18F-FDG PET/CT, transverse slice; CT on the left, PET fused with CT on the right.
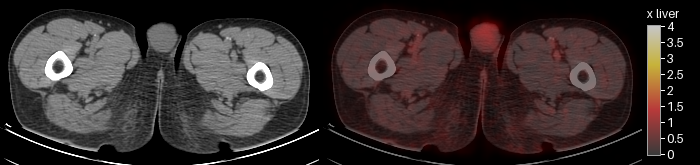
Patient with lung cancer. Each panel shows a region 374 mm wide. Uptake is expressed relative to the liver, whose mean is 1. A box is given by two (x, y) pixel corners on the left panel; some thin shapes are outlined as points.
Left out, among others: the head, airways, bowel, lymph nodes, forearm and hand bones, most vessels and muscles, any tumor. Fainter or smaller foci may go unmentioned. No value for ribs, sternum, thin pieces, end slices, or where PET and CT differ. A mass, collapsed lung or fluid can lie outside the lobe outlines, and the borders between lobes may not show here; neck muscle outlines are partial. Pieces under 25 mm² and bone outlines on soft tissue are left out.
Level of the upper thighs, below the pelvic bones.
Structures:
Left gluteus maximus: (206, 100)-(270, 134); mean uptake 0.2 times the liver's
Right gluteus maximus: (45, 95)-(108, 131); mean uptake 0.3 times the liver's
Left femur: (247, 62)-(272, 90); mean uptake 0.2 times the liver's
Right femur: (45, 51)-(72, 80); mean uptake 0.3 times the liver's